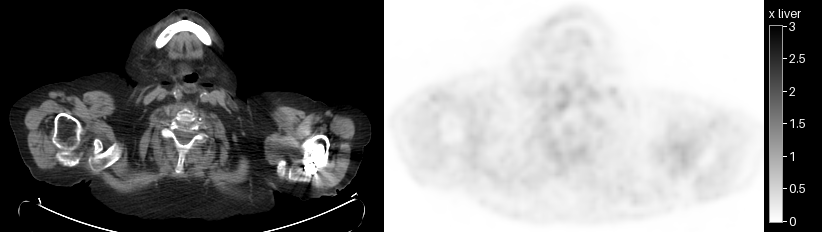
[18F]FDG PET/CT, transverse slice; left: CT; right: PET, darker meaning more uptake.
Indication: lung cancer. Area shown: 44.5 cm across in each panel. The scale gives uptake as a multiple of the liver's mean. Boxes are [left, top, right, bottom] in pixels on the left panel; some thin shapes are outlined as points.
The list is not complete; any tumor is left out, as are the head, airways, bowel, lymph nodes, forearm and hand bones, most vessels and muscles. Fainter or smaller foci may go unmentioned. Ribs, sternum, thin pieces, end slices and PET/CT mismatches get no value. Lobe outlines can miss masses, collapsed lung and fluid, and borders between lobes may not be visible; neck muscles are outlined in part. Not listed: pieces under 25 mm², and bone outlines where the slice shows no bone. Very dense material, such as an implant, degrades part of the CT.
Level of the lower cervical spine.
| Structure | Location | Uptake |
|---|---|---|
| left deep back muscles (part) | [186, 146, 207, 170] | mean uptake 0.6 times the liver's |
| right deep back muscles (part) | [153, 141, 174, 168] | mean uptake 0.5 times the liver's |
| left clavicle | [278, 162, 284, 173] | - |
| right clavicle | [92, 140, 117, 165] | - |
| left humerus | [304, 134, 328, 172] | mean uptake 0.3 times the liver's |
| right humerus | [53, 113, 80, 151] | mean uptake 0.2 times the liver's |
| right scapula | [58, 151, 78, 164] | - |
| cervical vertebrae (parts of three levels) | [177, 109, 193, 117] and [164, 117, 198, 130] and outline 165,129 172,133 181,145 188,144 197,135 207,136 203,142 195,141 185,153 180,171 176,170 179,152 174,139 162,134 | - |